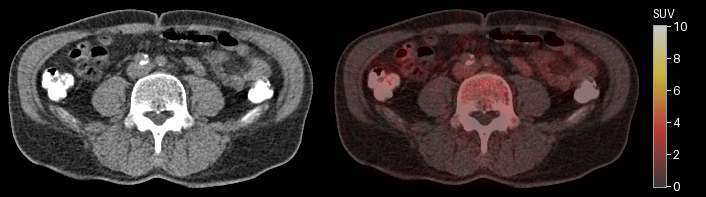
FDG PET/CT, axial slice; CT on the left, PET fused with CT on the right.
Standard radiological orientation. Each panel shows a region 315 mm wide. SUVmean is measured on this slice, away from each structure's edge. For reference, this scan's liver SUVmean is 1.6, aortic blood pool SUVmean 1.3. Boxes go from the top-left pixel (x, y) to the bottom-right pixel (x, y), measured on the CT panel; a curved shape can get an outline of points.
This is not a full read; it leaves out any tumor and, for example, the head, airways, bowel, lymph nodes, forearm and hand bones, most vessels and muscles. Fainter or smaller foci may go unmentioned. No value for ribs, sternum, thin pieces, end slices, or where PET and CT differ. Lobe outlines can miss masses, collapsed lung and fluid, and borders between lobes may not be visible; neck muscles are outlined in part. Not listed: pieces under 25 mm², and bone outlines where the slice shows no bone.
Lower abdomen, at the iliac crests.
Left common iliac artery at (156, 56) to (167, 65). Right common iliac artery: (134, 53) to (148, 64). Left common iliac vein: (142, 63) to (153, 72). The right common iliac vein is at (129, 65) to (138, 73). The left deep back muscles are at (165, 128) to (225, 173), SUVmean 0.6. Right deep back muscles (94, 130) to (153, 172): SUVmean 0.6. The left psoas is at (188, 76) to (221, 115), SUVmean 0.6. Right psoas (94, 77) to (125, 116): SUVmean 0.7. The left ilium is at (239, 105) to (267, 122). The right ilium is at (59, 108) to (68, 118). Vertebra (125, 74) to (193, 152): SUVmean 2.0.